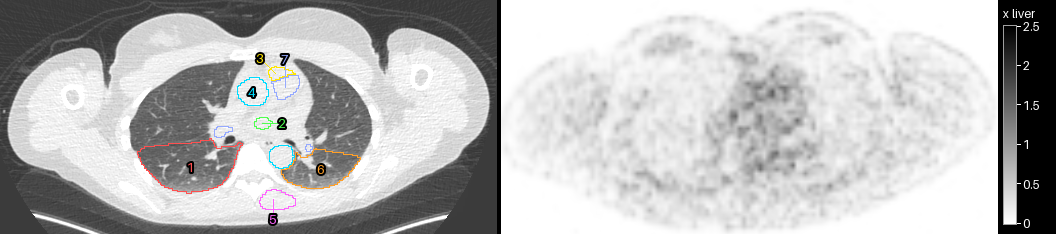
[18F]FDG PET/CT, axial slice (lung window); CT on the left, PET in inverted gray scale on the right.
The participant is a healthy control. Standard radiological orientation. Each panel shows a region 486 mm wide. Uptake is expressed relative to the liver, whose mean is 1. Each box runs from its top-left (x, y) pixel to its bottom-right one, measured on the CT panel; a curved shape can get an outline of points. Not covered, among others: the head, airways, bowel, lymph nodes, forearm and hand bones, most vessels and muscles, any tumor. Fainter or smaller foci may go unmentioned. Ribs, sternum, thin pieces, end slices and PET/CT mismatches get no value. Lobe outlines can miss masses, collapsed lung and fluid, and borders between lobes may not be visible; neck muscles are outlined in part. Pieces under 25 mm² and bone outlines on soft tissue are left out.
The slice passes through the chest.
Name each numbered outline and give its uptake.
1: right lower lobe, mean uptake 0.3 times the liver's
2: left atrium
3: right ventricular outflow tract at its junction with the pulmonary artery
4: aorta, mean uptake 0.9 times the liver's
5: left deep back muscles, mean uptake 0.4 times the liver's
6: left lower lobe, mean uptake 0.4 times the liver's
7: pulmonary artery, mean uptake 1.0 times the liver's
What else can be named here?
Right middle lobe: (140, 115) to (194, 145)
Left upper lobe: (293, 59) to (371, 156); mean uptake 0.3 times the liver's
Right upper lobe: (129, 62) to (243, 151); mean uptake 0.2 times the liver's
Right deep back muscles: (216, 190) to (250, 209); mean uptake 0.3 times the liver's
Left humerus: (410, 64) to (432, 89); mean uptake 0.3 times the liver's
Right humerus: (61, 84) to (83, 109); mean uptake 0.3 times the liver's
Left scapula: (358, 156) to (397, 197)
Right scapula: (119, 181) to (159, 212)
Sternum: (231, 49) to (258, 59)
Vertebra: (236, 144) to (270, 174) and (236, 181) to (272, 199); mean uptake 0.8 times the liver's
Right ribs: (132, 89) to (148, 106) and (122, 117) to (128, 129) and (122, 135) to (130, 149) and (136, 160) to (151, 185) and (224, 169) to (237, 186)
Left ribs: (346, 78) to (362, 92) and (368, 106) to (378, 119) and (371, 130) to (378, 148) and (353, 157) to (367, 180) and (270, 170) to (282, 183)